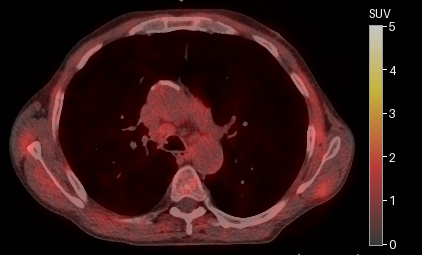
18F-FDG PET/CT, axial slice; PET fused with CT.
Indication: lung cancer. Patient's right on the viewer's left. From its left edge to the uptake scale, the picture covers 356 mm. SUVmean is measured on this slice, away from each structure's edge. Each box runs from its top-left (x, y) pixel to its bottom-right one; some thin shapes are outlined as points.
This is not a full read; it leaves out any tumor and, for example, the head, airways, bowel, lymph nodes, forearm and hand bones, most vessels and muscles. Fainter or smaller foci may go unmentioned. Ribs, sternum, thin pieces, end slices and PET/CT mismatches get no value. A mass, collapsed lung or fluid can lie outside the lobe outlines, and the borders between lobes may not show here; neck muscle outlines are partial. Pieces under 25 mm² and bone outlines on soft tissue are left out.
Thoracic level.
The left lower lobe is at (205, 147) to (301, 216), SUVmean 0.3. The right lower lobe is at (149, 188) to (165, 207). Left upper lobe (182, 32) to (307, 162): SUVmean 0.3. Right upper lobe, (60, 31) to (187, 213), SUVmean 0.3. Aorta (151, 83) to (188, 119) and (192, 138) to (222, 174): SUVmean 1.0. Pulmonary artery at (192, 98) to (211, 128). The left deep back muscles are at (194, 218) to (221, 236), SUVmean 0.9. The right deep back muscles are at (151, 217) to (184, 234), SUVmean 0.9. Left scapula: outline (335, 137) (339, 138) (339, 148) (336, 153) (322, 164) (311, 183) (302, 191) (297, 192) (298, 188) (315, 174). Right scapula: outline (36, 141) (40, 146) (40, 155) (45, 166) (61, 187) (69, 194) (78, 197) (83, 206) (75, 204) (57, 186) (42, 163) (30, 153) (28, 146). The sternum is at (162, 17) to (198, 31). Vertebrae (parts of two levels) (171, 166) to (205, 200) and (169, 209) to (204, 223) and (186, 224) to (191, 233): SUVmean 1.1. Right ribs: (77, 46) to (101, 70) and (52, 94) to (62, 139) and (68, 172) to (85, 200). Left ribs: (254, 37) to (279, 59) and (291, 74) to (308, 96) and (306, 126) to (313, 157) and outline (206, 197) (214, 208) (239, 218) (253, 217) (277, 204) (282, 205) (273, 216) (261, 222) (244, 227) (223, 226) (206, 206).